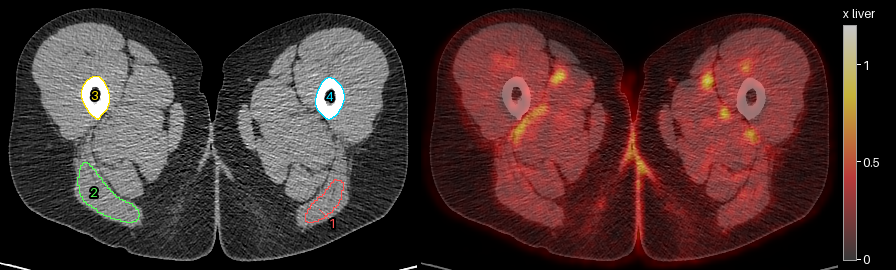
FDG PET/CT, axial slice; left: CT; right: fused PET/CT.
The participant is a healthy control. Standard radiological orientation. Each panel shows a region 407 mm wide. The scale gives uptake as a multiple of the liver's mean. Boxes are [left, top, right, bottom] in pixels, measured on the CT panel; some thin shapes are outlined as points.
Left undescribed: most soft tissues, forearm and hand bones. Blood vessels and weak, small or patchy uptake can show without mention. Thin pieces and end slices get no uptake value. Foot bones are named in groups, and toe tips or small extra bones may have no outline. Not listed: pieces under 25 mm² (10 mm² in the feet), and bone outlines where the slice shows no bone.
Thighs.
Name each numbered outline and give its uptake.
1: left gluteus maximus, mean uptake 0.3 times the liver's
2: right gluteus maximus, mean uptake 0.3 times the liver's
3: right femur, mean uptake 0.2 times the liver's
4: left femur, mean uptake 0.2 times the liver's